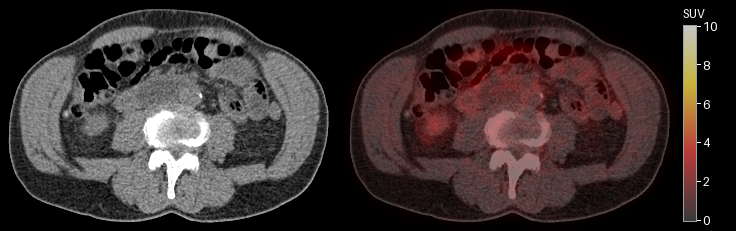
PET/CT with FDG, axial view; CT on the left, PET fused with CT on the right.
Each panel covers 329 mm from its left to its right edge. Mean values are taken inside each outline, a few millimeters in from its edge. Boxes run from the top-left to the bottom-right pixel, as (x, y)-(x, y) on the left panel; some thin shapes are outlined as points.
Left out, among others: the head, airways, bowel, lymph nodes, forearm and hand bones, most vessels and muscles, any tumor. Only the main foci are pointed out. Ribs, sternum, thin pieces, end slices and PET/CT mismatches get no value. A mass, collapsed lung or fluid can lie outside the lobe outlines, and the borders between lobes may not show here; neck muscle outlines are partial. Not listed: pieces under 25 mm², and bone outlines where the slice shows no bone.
Abdominal level.
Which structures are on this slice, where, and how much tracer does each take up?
On this slice:
- Right kidney: (85, 115)-(107, 134)
- Aorta: (179, 87)-(201, 105); mean SUV 1.4
- Left paraspinal muscles: (177, 168)-(230, 210); mean SUV 0.7
- Right paraspinal muscles: (114, 163)-(166, 208); mean SUV 0.7
- Left psoas muscle: (211, 115)-(232, 157); mean SUV 0.8
- Right psoas muscle: (111, 111)-(146, 150); mean SUV 0.8
- Vertebrae (parts of two levels): (145, 111)-(173, 146) and (185, 121)-(209, 145) and (148, 151)-(163, 168) and outline (164, 152) (174, 161) (187, 157) (193, 163) (193, 168) (184, 168) (176, 175) (173, 197) (168, 196) (167, 164) (162, 162) (156, 165) (156, 158) and (187, 154)-(198, 167); mean SUV 0.9